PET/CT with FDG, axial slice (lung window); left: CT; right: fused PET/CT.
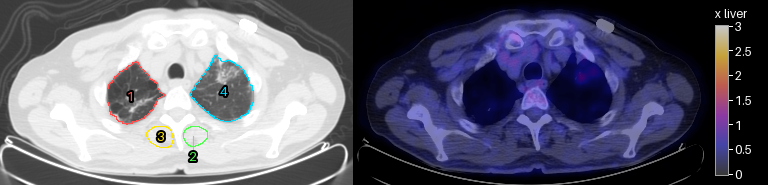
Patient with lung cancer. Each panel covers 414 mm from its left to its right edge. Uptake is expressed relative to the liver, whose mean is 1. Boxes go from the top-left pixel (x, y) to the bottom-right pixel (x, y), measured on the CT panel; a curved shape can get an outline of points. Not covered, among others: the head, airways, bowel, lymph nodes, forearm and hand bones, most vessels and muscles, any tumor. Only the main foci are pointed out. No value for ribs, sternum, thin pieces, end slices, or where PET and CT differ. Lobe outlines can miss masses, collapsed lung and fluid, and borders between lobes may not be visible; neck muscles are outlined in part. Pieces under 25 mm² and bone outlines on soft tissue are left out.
Thoracic level.
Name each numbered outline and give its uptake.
1: right upper lobe, mean uptake 0.2 times the liver's
2: left deep back muscles, mean uptake 0.3 times the liver's
3: right deep back muscles, mean uptake 0.3 times the liver's
4: left upper lobe, mean uptake 0.3 times the liver's
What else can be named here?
Left clavicle: (192, 30) to (208, 45)
Right clavicle: (147, 33) to (166, 48); mean uptake 0.7 times the liver's
Left scapula: outline (294, 101) (302, 104) (306, 111) (290, 119) (278, 144) (276, 156) (267, 155) (272, 144) (272, 138) (267, 133) (243, 136) (250, 131) (276, 125) (282, 119) (287, 105); mean uptake 0.3 times the liver's
Right scapula: outline (57, 104) (66, 105) (80, 126) (101, 130) (111, 136) (103, 133) (89, 135) (85, 140) (86, 151) (90, 157) (88, 159) (80, 158) (80, 148) (66, 123) (51, 117) (51, 111); mean uptake 0.5 times the liver's
Sternum: (152, 19) to (202, 37)
Vertebrae (parts of two levels): (164, 88) to (190, 109) and (163, 115) to (170, 118) and (184, 115) to (192, 118) and outline (162, 117) (175, 123) (193, 118) (191, 122) (181, 129) (180, 149) (173, 129) (160, 120); mean uptake 0.8 times the liver's
Right ribs: (119, 46) to (138, 69) and (95, 84) to (105, 105) and (105, 120) to (120, 132)
Left ribs: (218, 44) to (236, 61) and (248, 71) to (260, 92) and (243, 111) to (256, 125) and (201, 118) to (224, 129)